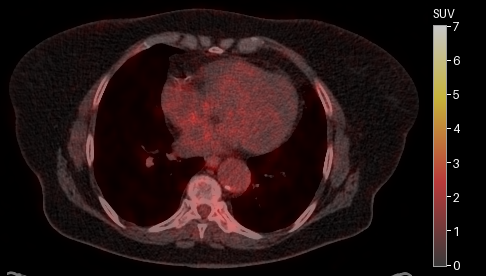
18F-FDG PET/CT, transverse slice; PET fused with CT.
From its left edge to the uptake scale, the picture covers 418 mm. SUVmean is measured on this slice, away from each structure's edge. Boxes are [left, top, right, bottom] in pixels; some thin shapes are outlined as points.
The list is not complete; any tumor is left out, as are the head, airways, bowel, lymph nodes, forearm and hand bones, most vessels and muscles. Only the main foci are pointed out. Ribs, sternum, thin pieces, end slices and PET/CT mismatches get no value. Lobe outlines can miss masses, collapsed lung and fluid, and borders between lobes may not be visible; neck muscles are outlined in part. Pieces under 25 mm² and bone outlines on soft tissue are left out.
Thoracic level.
The lower lobe of the left lung is at [232, 118, 325, 231], mean SUV 0.4. The lower lobe of the right lung is at [94, 129, 202, 225], mean SUV 0.4. Middle lobe of the right lung, [95, 44, 179, 134], mean SUV 0.3. The upper lobe of the left lung is at [302, 87, 324, 122]. The heart muscle is at outline 269,74 282,75 291,81 298,92 298,116 290,133 279,145 254,153 246,150 245,144 262,143 273,137 288,117 291,98 286,87 281,83 266,83 242,102 222,101 249,81, mean SUV 0.9. The left atrium is at [180, 120, 244, 154], mean SUV 1.4. The right atrium is at [160, 77, 211, 128], mean SUV 1.3. Left ventricle [220, 83, 290, 143]: mean SUV 1.1. The right ventricle is at [197, 58, 268, 103], mean SUV 1.0. Aorta [217, 158, 250, 193]: mean SUV 1.4. Left paraspinal muscles, [206, 226, 247, 247], mean SUV 0.7. The right paraspinal muscles are at [160, 224, 197, 240], mean SUV 0.7. Sternum at [210, 47, 221, 52]. The vertebrae (parts of two levels) are at outline 200,177 211,178 219,187 216,211 230,231 223,230 216,220 209,219 212,208 205,202 196,204 197,217 186,220 181,227 175,225 191,208 189,187 195,178 and [197, 223, 207, 236]. Right ribs: [94, 78, 107, 106] and [86, 135, 93, 166] and [100, 198, 124, 227] and outline 185,199 188,206 172,226 162,230 151,230 151,228 177,212. Left ribs at [319, 84, 331, 116] and [323, 147, 331, 180] and outline 222,202 238,224 259,235 259,237 246,236 234,231 220,211 219,207 and [289, 204, 314, 231].